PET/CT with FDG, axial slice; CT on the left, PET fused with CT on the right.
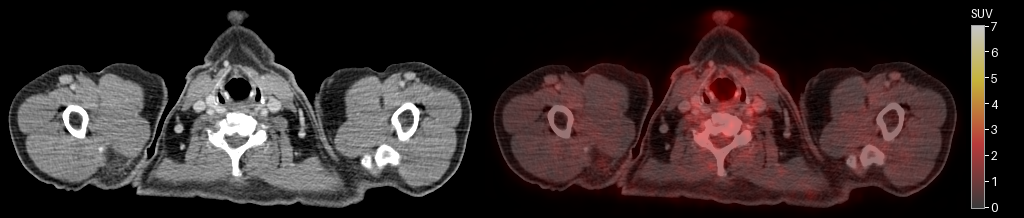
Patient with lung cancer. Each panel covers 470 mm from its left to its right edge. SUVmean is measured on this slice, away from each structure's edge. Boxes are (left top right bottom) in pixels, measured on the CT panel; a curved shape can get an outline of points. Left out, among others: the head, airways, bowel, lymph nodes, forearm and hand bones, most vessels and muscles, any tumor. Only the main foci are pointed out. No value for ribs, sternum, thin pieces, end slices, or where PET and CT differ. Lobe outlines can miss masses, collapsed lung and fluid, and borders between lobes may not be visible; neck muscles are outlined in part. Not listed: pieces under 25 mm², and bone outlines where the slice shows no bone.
Middle of the neck.
On this slice:
Right thyroid lobe: (206 94 217 109)
Left deep back muscles (part): (243 147 273 174); SUVmean about 1.1
Right deep back muscles (part): (200 149 227 173); SUVmean about 1.0
Left clavicle: (361 156 371 168)
Left humerus: (391 103 418 142); SUVmean about 0.8
Right humerus: (63 105 88 139); SUVmean about 0.7
Left scapula: (375 145 400 167); SUVmean about 0.9
Cervical vertebrae (parts of two levels): (228 114 255 128) and outline 223,120 226,126 236,129 255,123 250,133 233,131 222,134 230,149 242,146 260,130 265,134 262,142 248,146 239,155 239,174 233,173 231,155 221,146 214,145 208,136 208,130 214,134 220,131 219,123